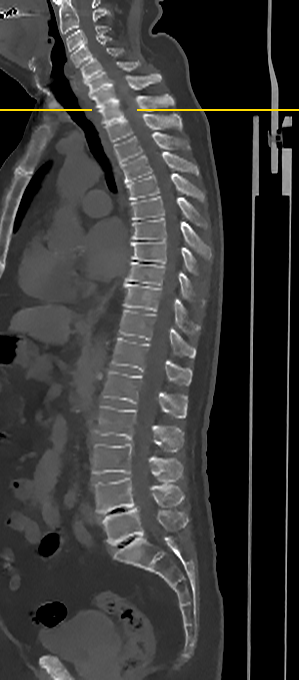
Sagittal CT along the spine; the yellow line, broken over the vertebra, marks the level of the next picture.
Level: T1.
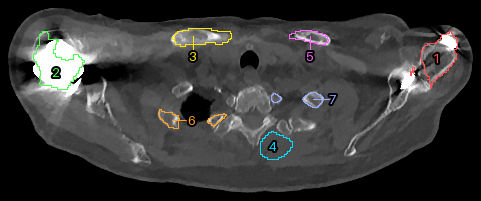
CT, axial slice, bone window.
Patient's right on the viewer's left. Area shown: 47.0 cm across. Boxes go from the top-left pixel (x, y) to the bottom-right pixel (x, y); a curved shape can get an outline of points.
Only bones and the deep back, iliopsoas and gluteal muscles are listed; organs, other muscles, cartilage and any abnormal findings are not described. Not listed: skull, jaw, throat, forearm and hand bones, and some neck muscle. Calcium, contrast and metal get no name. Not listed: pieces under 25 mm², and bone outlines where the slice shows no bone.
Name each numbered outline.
1: left humerus
2: right humerus
3: right clavicle
4: left deep back muscles
5: left clavicle
6: right 2nd rib
7: left 1st rib
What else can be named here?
T1 vertebra: (234, 86) to (271, 113) and (238, 123) to (270, 142)
Part of T2: (215, 114) to (240, 135) and (263, 116) to (291, 136)
Left 2nd rib: (284, 117) to (320, 130)
Right 1st rib: (172, 81) to (192, 97) and (227, 96) to (233, 105)
Left scapula: outline (407, 60) (411, 63) (411, 82) (419, 83) (422, 76) (428, 80) (429, 89) (412, 96) (399, 110) (378, 122) (357, 140) (354, 155) (347, 156) (346, 151) (354, 137) (370, 128) (386, 112) (390, 102) (389, 71) (400, 70)
Right scapula: outline (77, 82) (101, 86) (110, 119) (119, 123) (126, 139) (142, 146) (147, 162) (137, 161) (134, 149) (123, 141) (116, 126) (85, 109) (85, 97) (74, 90)
Right deep back muscles: (211, 132) to (246, 159)